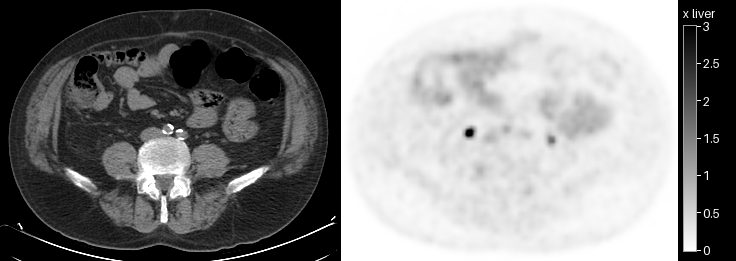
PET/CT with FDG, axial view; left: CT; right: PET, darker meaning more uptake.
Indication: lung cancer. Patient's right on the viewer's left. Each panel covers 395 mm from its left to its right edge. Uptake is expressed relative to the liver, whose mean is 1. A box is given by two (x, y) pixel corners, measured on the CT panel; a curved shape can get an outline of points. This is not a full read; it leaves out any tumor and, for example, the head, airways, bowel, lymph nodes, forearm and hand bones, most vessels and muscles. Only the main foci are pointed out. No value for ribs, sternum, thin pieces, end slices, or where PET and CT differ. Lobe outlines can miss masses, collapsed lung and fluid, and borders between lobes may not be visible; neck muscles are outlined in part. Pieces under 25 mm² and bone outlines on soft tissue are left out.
Level of the iliac crests.
On this slice:
- Left common iliac artery: (176, 129)-(187, 139)
- Right common iliac artery: (162, 124)-(172, 135)
- Right common iliac vein: (141, 129)-(155, 139)
- Left paraspinal muscles: (172, 194)-(225, 231); about 0.3 x liver
- Right paraspinal muscles: (102, 195)-(157, 230); about 0.3 x liver
- Left psoas muscle: (194, 145)-(225, 175); about 0.3 x liver
- Right psoas muscle: (104, 143)-(135, 178); about 0.3 x liver
- Left iliac bone: (229, 168)-(264, 191)
- Right iliac bone: (70, 171)-(89, 189)
- Vertebrae (parts of two levels): (139, 141)-(159, 157) and (136, 163)-(190, 195) and (145, 184)-(158, 199) and (170, 184)-(184, 198) and (161, 197)-(166, 222); about 0.4 x liver
There is also increased uptake at (124, 129)-(132, 136) (peak above the display maximum of 3 x liver), outside the named organs.